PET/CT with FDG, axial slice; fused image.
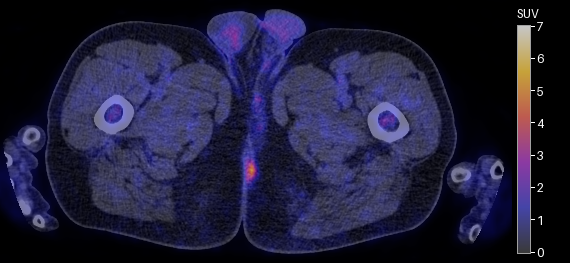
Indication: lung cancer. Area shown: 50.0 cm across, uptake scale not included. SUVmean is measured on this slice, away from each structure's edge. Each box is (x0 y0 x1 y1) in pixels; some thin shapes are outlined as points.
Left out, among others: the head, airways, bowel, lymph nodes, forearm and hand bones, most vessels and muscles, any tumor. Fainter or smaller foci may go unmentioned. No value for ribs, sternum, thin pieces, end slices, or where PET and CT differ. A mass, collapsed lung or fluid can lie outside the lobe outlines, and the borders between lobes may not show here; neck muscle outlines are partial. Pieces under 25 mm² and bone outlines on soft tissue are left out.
Upper thighs.
Left gluteus maximus (304 156 402 232): SUVmean about 0.6. The right gluteus maximus is at (94 151 170 217), SUVmean about 0.5. Left femur, (367 102 408 142), SUVmean about 1.2. The right femur is at (94 95 133 134), SUVmean about 1.2.
A focus of increased uptake lies in the region below the hip bones, near the midline, at (249 166 253 174); peak SUV 5.2 in this picture.